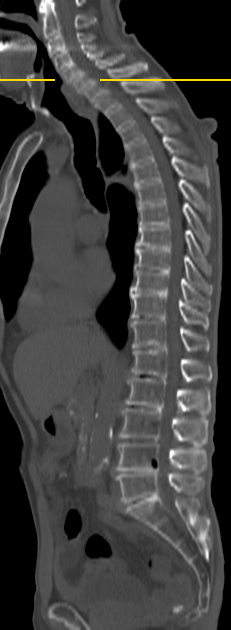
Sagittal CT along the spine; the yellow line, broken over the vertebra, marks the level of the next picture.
The line crosses the C6 vertebral body.
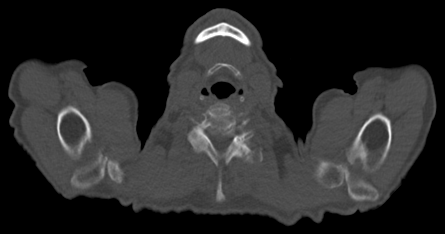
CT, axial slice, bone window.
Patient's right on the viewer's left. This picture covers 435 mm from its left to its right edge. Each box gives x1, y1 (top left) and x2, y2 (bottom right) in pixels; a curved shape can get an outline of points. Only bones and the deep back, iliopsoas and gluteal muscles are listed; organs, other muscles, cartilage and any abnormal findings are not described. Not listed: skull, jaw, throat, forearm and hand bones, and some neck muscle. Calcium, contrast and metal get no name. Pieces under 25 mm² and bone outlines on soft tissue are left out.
Structures:
Part of C5: x1=210 y1=102 x2=227 y2=111
C6 vertebra: x1=191 y1=110 x2=235 y2=129
Part of C7: x1=188 y1=127 x2=252 y2=164
Part of T1: x1=242 y1=145 x2=261 y2=161 and x1=216 y1=179 x2=223 y2=200
Left clavicle: x1=314 y1=159 x2=343 y2=187
Right clavicle: x1=106 y1=160 x2=123 y2=182
Left humerus: x1=346 y1=112 x2=391 y2=175
Right humerus: x1=57 y1=105 x2=92 y2=159
Left scapula: x1=343 y1=163 x2=377 y2=201
Right scapula: x1=71 y1=149 x2=107 y2=188
Left deep back muscles (part): x1=228 y1=161 x2=254 y2=192
Right deep back muscles (part): x1=182 y1=153 x2=212 y2=186